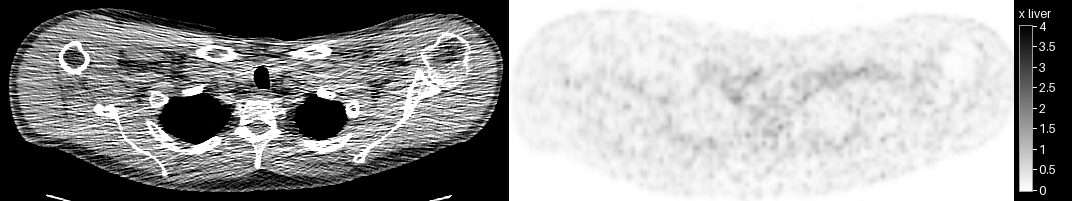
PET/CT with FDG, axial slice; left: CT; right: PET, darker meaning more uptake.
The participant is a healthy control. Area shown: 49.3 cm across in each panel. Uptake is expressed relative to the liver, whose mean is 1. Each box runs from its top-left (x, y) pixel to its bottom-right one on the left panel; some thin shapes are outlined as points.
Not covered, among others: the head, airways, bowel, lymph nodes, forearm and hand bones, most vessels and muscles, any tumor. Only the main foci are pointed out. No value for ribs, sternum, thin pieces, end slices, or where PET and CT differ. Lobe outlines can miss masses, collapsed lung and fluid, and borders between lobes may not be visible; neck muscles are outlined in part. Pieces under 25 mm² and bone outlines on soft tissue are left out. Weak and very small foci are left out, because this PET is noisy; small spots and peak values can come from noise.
Lower neck and top of the chest.
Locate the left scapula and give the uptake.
Outline (418, 69) (423, 70) (440, 90) (423, 98) (409, 118) (374, 147) (363, 161) (354, 160) (355, 155) (397, 123) (402, 114) (405, 91); mean uptake 0.5 times the liver's.
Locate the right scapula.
Outline (98, 103) (109, 103) (115, 107) (126, 137) (157, 159) (166, 174) (162, 174) (161, 167) (152, 157) (137, 151) (124, 139) (115, 120) (97, 114) (95, 106).
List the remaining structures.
Right deep back muscles: (221, 138) to (252, 168); mean uptake 0.4 times the liver's
Left ribs: (317, 89) to (333, 97) and (345, 101) to (358, 117) and (301, 135) to (349, 151)
Right upper lobe: (165, 96) to (227, 141); mean uptake 0.3 times the liver's
Left humerus: (421, 32) to (470, 87); mean uptake 0.1 times the liver's
Right ribs: (182, 86) to (201, 96) and (150, 91) to (167, 108) and outline (148, 121) (163, 131) (179, 149) (192, 149) (196, 144) (213, 137) (219, 137) (220, 141) (201, 153) (177, 151) (156, 139) (148, 128)
Right humerus: (59, 41) to (89, 74); mean uptake 0.1 times the liver's
Vertebra: outline (248, 101) (270, 104) (275, 120) (273, 128) (281, 132) (280, 136) (264, 144) (258, 168) (254, 165) (256, 152) (253, 143) (234, 133) (241, 127) (242, 112); mean uptake 0.7 times the liver's
Left deep back muscles: (265, 140) to (295, 168); mean uptake 0.5 times the liver's
Left clavicle: (290, 45) to (331, 58); mean uptake 0.2 times the liver's
Left upper lobe: (297, 100) to (342, 136); mean uptake 0.2 times the liver's
Right clavicle: (196, 45) to (236, 62); mean uptake 0.4 times the liver's